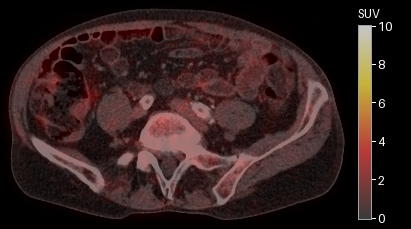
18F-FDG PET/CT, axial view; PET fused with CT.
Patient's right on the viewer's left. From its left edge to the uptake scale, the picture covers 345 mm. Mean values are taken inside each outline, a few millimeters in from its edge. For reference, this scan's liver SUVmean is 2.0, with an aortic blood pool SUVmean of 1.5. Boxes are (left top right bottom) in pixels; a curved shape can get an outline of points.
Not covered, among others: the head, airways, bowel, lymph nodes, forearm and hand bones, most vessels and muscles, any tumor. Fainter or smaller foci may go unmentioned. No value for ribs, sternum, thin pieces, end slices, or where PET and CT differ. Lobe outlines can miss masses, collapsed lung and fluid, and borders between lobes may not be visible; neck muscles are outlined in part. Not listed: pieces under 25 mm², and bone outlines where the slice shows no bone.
Pelvis.
The left iliac artery is at (192 103 214 123). Right iliac artery at (140 95 153 108). Left iliac vein, outline 174,98 190,104 200,119 205,121 208,131 201,130 175,111 171,107, SUVmean about 1.6, below the liver. Right iliac vein: (132 106 145 119). Left deep back muscles, (177 180 210 208), SUVmean about 0.7. Right deep back muscles, (111 172 162 208), SUVmean about 0.6. The left gluteus medius is at outline 321,114 327,115 328,131 316,153 248,190 241,190 240,183 247,172 307,137, SUVmean about 0.7. The left psoas is at (217 100 253 131), SUVmean about 0.7. Left iliacus outline 301,98 302,119 290,136 257,153 243,150 264,135 288,126 297,113: SUVmean about 0.7. The right psoas is at (97 92 131 133), SUVmean about 1.0. Right iliacus at (69 151 85 157). The left ilium is at outline 309,78 319,81 327,92 327,99 310,128 252,162 237,180 233,194 223,204 217,204 212,188 234,167 241,154 252,157 265,154 300,127 308,100, SUVmean about 1.2. The right ilium is at outline 32,135 57,151 96,168 105,184 102,190 92,190 76,173 40,153 30,139, SUVmean about 0.9. Sacrum outline 189,138 197,140 212,154 221,157 234,155 236,160 225,167 220,165 210,170 191,163 169,194 168,188 161,190 154,166 138,162 137,154 146,148 144,144 152,141 168,143 and (120 152 134 163): SUVmean about 1.5. Vertebra (140 114 199 143) and (140 164 150 171): SUVmean about 1.8.